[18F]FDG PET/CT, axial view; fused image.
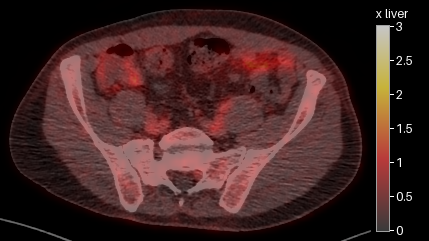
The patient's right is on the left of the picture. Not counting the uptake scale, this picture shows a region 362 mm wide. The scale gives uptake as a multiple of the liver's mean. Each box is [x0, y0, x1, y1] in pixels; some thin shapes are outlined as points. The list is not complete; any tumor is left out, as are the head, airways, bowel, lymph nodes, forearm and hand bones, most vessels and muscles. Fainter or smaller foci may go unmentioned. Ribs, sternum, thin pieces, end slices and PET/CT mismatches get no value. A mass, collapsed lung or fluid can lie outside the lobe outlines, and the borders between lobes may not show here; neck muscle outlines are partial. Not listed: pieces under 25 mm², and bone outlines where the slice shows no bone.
The slice passes through the pelvis.
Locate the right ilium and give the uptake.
Outline 71,55 79,55 81,60 79,74 88,120 106,143 122,146 128,164 139,177 142,201 136,210 123,207 106,158 72,110 60,70 62,61; mean uptake 0.5 times the liver's.
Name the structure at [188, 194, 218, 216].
Left deep back muscles, mean uptake 0.3 times the liver's.
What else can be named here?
Right gluteus maximus: outline 66,163 84,169 107,185 113,191 113,201 105,201 86,187; mean uptake 0.3 times the liver's
Right deep back muscles: [145, 189, 174, 213]; mean uptake 0.3 times the liver's
Right iliopsoas: [83, 81, 147, 142]; mean uptake 0.3 times the liver's
Vertebra: [160, 127, 210, 148] and [129, 139, 151, 155]; mean uptake 0.6 times the liver's
Sacrum: [123, 140, 245, 193]; mean uptake 0.5 times the liver's
Left iliopsoas: [222, 85, 304, 145]; mean uptake 0.3 times the liver's
Left ilium: outline 309,69 325,78 316,95 310,119 262,166 241,207 236,211 226,210 220,205 220,197 229,175 242,164 248,149 268,148 289,130 302,107; mean uptake 0.6 times the liver's
Left gluteus medius: [257, 98, 339, 185]; mean uptake 0.3 times the liver's
Right iliac artery: [149, 112, 156, 117]
Right iliac vein: [145, 117, 164, 133]; mean uptake 0.8 times the liver's
Right gluteus medius: [42, 94, 111, 179]; mean uptake 0.3 times the liver's
Right gluteus minimus: [58, 85, 74, 117]
Left gluteus maximus: outline 316,171 322,172 318,181 288,201 261,211 246,208 255,194 295,182; mean uptake 0.2 times the liver's
Left iliac vein: [200, 118, 227, 137]; mean uptake 0.8 times the liver's